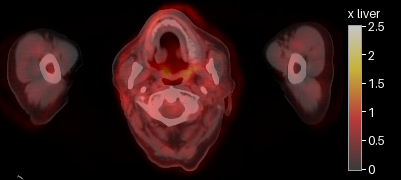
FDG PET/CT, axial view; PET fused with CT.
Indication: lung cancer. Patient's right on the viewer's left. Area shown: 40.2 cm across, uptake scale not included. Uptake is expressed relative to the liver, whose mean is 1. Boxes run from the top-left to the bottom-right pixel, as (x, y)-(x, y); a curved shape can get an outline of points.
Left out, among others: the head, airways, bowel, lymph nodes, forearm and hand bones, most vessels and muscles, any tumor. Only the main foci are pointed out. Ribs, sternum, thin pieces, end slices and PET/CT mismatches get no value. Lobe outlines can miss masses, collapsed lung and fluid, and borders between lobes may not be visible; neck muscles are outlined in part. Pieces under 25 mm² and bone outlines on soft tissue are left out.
Level of the upper cervical spine.
Left humerus: (288, 53)-(305, 82). Right humerus: (40, 54)-(60, 82). Cervical vertebrae (parts of two levels): outline (170, 88) (187, 91) (198, 98) (196, 109) (189, 112) (185, 120) (167, 125) (153, 117) (136, 100) (142, 97) (146, 105) (152, 94) and (166, 91)-(175, 102).